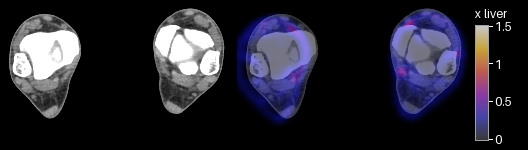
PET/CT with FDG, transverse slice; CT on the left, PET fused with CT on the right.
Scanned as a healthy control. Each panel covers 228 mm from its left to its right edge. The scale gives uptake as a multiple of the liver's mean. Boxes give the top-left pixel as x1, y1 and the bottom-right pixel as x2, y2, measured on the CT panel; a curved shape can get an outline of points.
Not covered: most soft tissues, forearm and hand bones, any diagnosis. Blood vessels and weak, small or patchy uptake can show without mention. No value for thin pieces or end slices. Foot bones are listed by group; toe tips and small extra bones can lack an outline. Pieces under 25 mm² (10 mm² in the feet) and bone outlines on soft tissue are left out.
The slice passes through the ankles or feet.
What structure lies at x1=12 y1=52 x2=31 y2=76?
Right fibula, about 0.2 x liver.
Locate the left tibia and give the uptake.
At x1=156 y1=25 x2=213 y2=57 and x1=178 y1=57 x2=200 y2=74; about 0.1 x liver.
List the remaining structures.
Left fibula: x1=199 y1=49 x2=219 y2=74; about 0.2 x liver
Right tarsal bones: x1=46 y1=42 x2=61 y2=62
Left tarsal bones: x1=168 y1=30 x2=202 y2=65; about 0.1 x liver
Right tibia: x1=20 y1=30 x2=78 y2=79; about 0.2 x liver